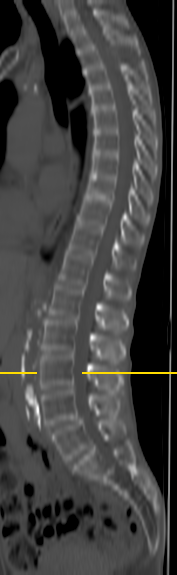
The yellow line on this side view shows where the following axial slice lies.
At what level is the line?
The line crosses the L3 vertebral body.
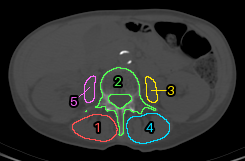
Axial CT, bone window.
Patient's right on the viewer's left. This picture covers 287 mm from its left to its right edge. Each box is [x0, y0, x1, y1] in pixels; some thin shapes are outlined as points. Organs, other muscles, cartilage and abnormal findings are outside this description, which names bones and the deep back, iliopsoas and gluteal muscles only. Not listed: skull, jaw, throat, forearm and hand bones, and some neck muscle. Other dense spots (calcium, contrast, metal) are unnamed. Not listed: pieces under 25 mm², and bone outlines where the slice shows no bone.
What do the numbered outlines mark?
1: right deep back muscles
2: L3 vertebra
3: left psoas
4: left deep back muscles
5: right psoas